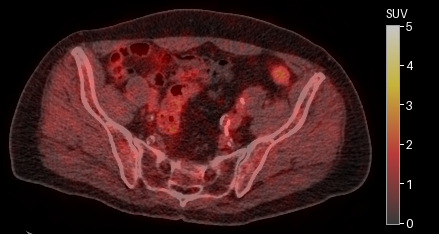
PET/CT with FDG, axial slice; fused image.
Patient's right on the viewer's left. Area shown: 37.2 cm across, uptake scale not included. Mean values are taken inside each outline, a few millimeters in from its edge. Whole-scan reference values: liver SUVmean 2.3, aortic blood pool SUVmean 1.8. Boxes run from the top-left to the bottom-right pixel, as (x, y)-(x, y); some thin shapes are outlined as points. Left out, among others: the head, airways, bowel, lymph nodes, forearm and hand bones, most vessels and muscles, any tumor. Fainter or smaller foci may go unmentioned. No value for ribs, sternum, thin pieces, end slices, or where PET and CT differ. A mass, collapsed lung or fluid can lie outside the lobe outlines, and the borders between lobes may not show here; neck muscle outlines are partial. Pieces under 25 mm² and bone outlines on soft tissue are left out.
The slice passes through the pelvis.
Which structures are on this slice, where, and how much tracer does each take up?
The left iliac artery is at (235, 96)-(242, 111). The right iliac artery is at (149, 89)-(154, 94). Left iliac vein at (231, 112)-(242, 128). The right iliac vein is at (148, 95)-(157, 109). Left deep back muscles at (197, 201)-(211, 208). Right deep back muscles, (148, 192)-(176, 205), SUVmean 0.8. Left gluteus maximus, outline (312, 167) (325, 169) (324, 177) (313, 185) (238, 208) (243, 199) (266, 182), SUVmean 0.7. Right gluteus maximus, outline (43, 139) (79, 153) (107, 170) (134, 198) (117, 197) (93, 183) (69, 177) (46, 165) (40, 154), SUVmean 0.7. The left gluteus medius is at outline (332, 98) (339, 99) (344, 112) (341, 134) (333, 154) (261, 177) (261, 170) (272, 156) (304, 138) (322, 123), SUVmean 0.8. The right gluteus medius is at (41, 72)-(111, 161), SUVmean 1.0. The left gluteus minimus is at outline (320, 85) (327, 87) (330, 100) (316, 126) (299, 140) (277, 148) (278, 142) (302, 126), SUVmean 0.8. Right gluteus minimus, outline (69, 61) (76, 73) (80, 100) (102, 131) (83, 120) (69, 103) (63, 80) (64, 67), SUVmean 1.0. The left iliopsoas is at (243, 75)-(308, 135), SUVmean 0.8. Right iliopsoas (94, 64)-(145, 121): SUVmean 1.0. Left ilium outline (315, 73) (322, 73) (324, 80) (314, 92) (301, 126) (268, 150) (250, 188) (238, 197) (234, 175) (245, 155) (243, 149) (260, 136) (273, 132) (291, 115) (298, 96): SUVmean 1.1. The right ilium is at outline (75, 47) (80, 47) (87, 56) (97, 100) (134, 138) (133, 145) (139, 155) (139, 175) (133, 188) (121, 178) (108, 132) (81, 100) (80, 75) (72, 55), SUVmean 1.2. The sacrum is at (134, 139)-(244, 206), SUVmean 0.9.